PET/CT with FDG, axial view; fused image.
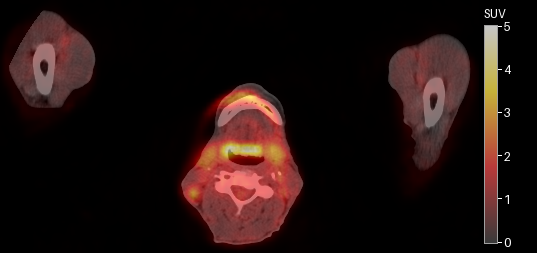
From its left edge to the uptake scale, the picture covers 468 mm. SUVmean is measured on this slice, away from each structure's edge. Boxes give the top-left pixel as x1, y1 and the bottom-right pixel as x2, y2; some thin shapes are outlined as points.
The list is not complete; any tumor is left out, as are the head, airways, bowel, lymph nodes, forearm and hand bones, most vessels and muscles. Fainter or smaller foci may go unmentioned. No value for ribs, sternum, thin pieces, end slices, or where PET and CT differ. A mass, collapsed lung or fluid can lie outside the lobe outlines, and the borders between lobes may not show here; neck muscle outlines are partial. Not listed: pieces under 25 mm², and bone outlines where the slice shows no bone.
Level of the middle cervical spine.
Left humerus x1=424 y1=76 x2=444 y2=125: SUVmean 0.4. Right humerus x1=33 y1=42 x2=54 y2=93: SUVmean 0.5. Cervical vertebra at outline 221,171 240,171 245,177 257,174 260,177 257,183 269,187 272,193 256,195 238,213 233,197 216,189 216,182 221,180 216,176.
There is a focus of increased uptake at the level of the middle of the neck, near the midline, in front of the spine (peak SUV 4.7 in this picture), at x1=222 y1=144 x2=261 y2=156.